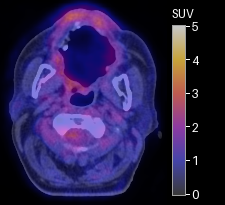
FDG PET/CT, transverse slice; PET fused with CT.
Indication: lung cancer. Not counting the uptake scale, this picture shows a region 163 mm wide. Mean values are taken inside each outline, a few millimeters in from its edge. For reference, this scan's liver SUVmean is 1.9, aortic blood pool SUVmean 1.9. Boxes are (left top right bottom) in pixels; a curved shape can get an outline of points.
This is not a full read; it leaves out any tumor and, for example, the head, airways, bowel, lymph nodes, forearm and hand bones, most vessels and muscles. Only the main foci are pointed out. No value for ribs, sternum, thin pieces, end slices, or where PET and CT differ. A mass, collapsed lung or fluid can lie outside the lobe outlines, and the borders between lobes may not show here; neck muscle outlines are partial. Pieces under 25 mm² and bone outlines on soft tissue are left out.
Level of the upper cervical spine.
Structures:
- Cervical vertebrae (parts of two levels): (57 114 93 133) and (54 115 59 128) and (93 118 104 137) and (77 148 86 151)